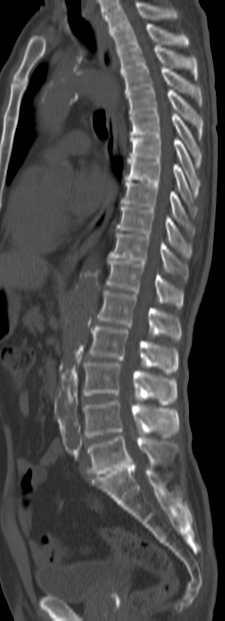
CT, side view through the middle of the spine, bone window.
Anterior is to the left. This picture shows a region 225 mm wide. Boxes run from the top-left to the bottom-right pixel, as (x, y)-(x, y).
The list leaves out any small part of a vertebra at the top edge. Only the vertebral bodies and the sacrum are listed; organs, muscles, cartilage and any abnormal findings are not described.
C7 at (101, 0)-(111, 8) (only partly shown). T1: (106, 9)-(127, 28). T2: (113, 27)-(134, 48). The T3 vertebra is at (118, 48)-(144, 68). T4 at (125, 69)-(150, 89). T5: (128, 90)-(156, 113). T6: (132, 114)-(158, 134). T7 at (132, 138)-(160, 158). T8: (131, 162)-(159, 182). The T9 vertebra is at (125, 183)-(157, 206). T10: (120, 207)-(153, 231). T11 at (113, 234)-(148, 260). The T12 vertebra is at (109, 261)-(142, 289). The L1 vertebra is at (100, 292)-(136, 323). L2 at (92, 327)-(127, 357). The L3 vertebra is at (84, 363)-(119, 394). L4 at (84, 402)-(121, 435). L5 at (90, 438)-(127, 473). Sacrum and coccyx at (92, 462)-(201, 611).